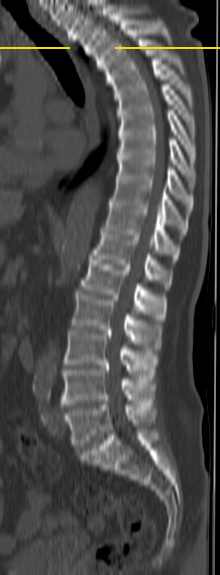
The yellow line on this side view shows where the following axial slice lies.
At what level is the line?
The line crosses the T3 vertebral body.
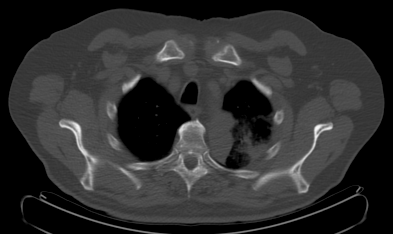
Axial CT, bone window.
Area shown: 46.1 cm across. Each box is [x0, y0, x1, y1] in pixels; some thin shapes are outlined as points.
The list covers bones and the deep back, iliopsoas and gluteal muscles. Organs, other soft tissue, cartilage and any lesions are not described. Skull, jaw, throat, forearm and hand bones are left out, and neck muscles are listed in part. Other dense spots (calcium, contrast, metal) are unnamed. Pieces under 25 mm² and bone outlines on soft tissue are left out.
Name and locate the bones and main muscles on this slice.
[{"structure": "part of T2", "location": "[183, 120, 201, 127]"}, {"structure": "T3 vertebra", "location": "[178, 128, 206, 151]"}, {"structure": "part of T4", "location": "outline 189,152 200,154 203,162 214,172 197,178 188,191 187,184 179,173 174,170 160,173 159,169 173,163 181,153 187,153 183,164 188,170 192,170 198,160"}, {"structure": "left 1st rib", "location": "[252, 78, 270, 96]"}, {"structure": "left 2nd rib", "location": "[273, 110, 283, 124]"}, {"structure": "left 3rd rib", "location": "[266, 142, 279, 159]"}, {"structure": "left 4th rib", "location": "outline 207,152 215,162 226,169 247,170 256,174 248,178 237,177 230,171 215,168 207,162 205,157"}, {"structure": "right 1st rib", "location": "[123, 75, 139, 92]"}, {"structure": "right 2nd rib", "location": "[107, 102, 116, 119]"}, {"structure": "right 3rd rib", "location": "[108, 134, 120, 150]"}, {"structure": "right 4th rib", "location": "outline 175,149 176,153 173,159 168,162 148,169 129,167 129,165 138,162 159,161 167,157"}, {"structure": "sternum", "location": "[210, 41, 218, 48]"}, {"structure": "left clavicle", "location": "[212, 44, 242, 65]"}, {"structure": "right clavicle", "location": "[154, 40, 184, 61]"}, {"structure": "left scapula", "location": "outline 325,122 332,124 331,129 319,135 302,165 302,174 308,182 305,191 300,192 287,175 272,178 259,187 253,186 272,169 290,166 303,155 312,144 314,126"}, {"structure": "right scapula", "location": "outline 62,118 78,122 86,147 92,153 131,172 139,179 139,187 120,170 105,163 95,170 92,187 85,188 80,180 86,167 85,161 73,134 59,125"}, {"structure": "left deep back muscles", "location": "[194, 176, 223, 196]"}, {"structure": "right deep back muscles", "location": "[154, 173, 185, 197]"}]